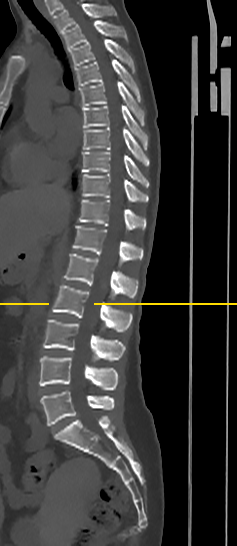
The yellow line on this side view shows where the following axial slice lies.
The slice is at L2.
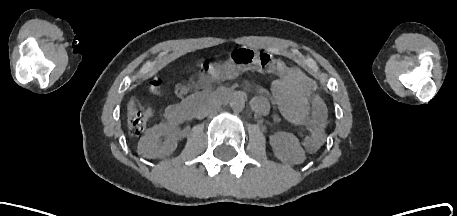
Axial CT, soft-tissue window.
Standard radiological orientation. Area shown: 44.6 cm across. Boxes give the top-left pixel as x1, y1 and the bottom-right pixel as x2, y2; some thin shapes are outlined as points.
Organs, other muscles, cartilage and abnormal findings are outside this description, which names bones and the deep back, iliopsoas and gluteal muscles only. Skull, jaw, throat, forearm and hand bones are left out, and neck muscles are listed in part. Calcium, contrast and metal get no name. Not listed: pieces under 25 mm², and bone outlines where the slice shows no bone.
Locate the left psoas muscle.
At x1=248 y1=125 x2=265 y2=156.
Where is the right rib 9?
At x1=119 y1=79 x2=128 y2=92.
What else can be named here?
Left rib 10: x1=336 y1=105 x2=342 y2=118
L2: outline 225,113 241,120 244,153 258,163 257,166 246,162 241,176 236,175 237,168 233,164 228,164 237,156 236,148 225,142 211,151 211,155 222,162 215,163 213,175 208,175 201,161 186,162 206,152 209,123
Left rib 12: x1=302 y1=162 x2=312 y2=170
Right rib 11: x1=120 y1=136 x2=127 y2=153
Left rib 9: x1=328 y1=79 x2=338 y2=90
Right psoas muscle: x1=186 y1=125 x2=202 y2=155
Right paraspinal muscles: x1=154 y1=167 x2=222 y2=196
Left paraspinal muscles: x1=232 y1=167 x2=293 y2=196
Part of L1: x1=229 y1=167 x2=235 y2=173 and x1=216 y1=165 x2=219 y2=173
Left humerus: x1=399 y1=59 x2=435 y2=91
Right rib 10: x1=114 y1=106 x2=118 y2=119
Right humerus: x1=20 y1=36 x2=53 y2=86
Right rib 12: x1=140 y1=159 x2=153 y2=166
Left rib 11: x1=326 y1=137 x2=332 y2=150